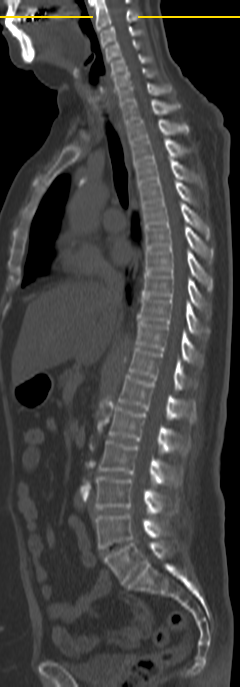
Sagittal CT along the spine; the yellow line, broken over the vertebra, marks the level of the next picture.
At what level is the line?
The line crosses the C2 vertebral body.
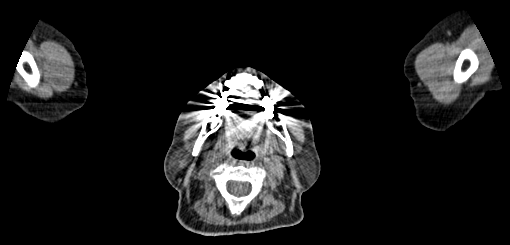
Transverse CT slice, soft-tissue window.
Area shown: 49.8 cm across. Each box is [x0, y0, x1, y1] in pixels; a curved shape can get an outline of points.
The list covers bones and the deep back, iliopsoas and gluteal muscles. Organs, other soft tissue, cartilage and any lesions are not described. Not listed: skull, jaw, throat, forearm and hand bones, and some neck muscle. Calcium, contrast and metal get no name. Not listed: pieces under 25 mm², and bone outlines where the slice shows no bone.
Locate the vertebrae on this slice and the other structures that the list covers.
C2 vertebra: [214, 164, 263, 214]. Left humerus at [454, 48, 478, 82]. The right humerus is at [17, 52, 38, 86].